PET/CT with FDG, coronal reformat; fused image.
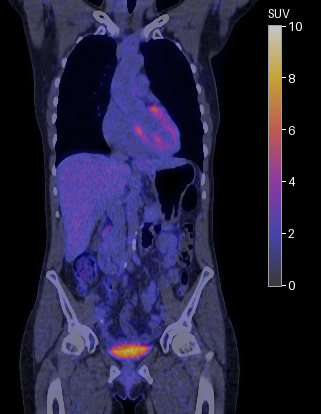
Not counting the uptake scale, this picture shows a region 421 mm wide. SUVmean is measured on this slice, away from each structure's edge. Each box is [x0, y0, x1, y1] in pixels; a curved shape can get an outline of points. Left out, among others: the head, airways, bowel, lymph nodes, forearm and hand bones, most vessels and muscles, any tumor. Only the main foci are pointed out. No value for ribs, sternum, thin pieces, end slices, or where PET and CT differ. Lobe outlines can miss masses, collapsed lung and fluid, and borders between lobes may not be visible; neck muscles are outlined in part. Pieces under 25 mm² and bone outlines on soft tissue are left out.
The plane lies in the middle of the trunk.
| Structure | Location | Uptake |
|---|---|---|
| bladder | [103, 339, 150, 361] | SUV up to 8.5 here |
| gallbladder | [91, 240, 98, 250] | - |
| liver | [57, 152, 130, 261] and [145, 157, 185, 168] | mean SUV 2.4 |
| lower lobe of the left lung | [175, 127, 202, 168] | mean SUV 0.4, well below the liver |
| lower lobe of the right lung | [56, 127, 108, 164] | mean SUV 0.4, well below the liver |
| middle lobe of the right lung | [56, 94, 108, 136] | mean SUV 0.4, well below the liver |
| upper lobe of the left lung | [140, 39, 200, 134] | mean SUV 0.4, well below the liver |
| upper lobe of the right lung | [60, 36, 115, 96] | mean SUV 0.4, well below the liver |
| pancreas | [144, 206, 155, 218] | mean SUV 1.9, below the liver |
| stomach with its contents | [140, 161, 194, 222] | mean SUV 0.4, well below the liver |
| left lobe of the thyroid | [131, 0, 141, 18] | - |
| right lobe of the thyroid | [121, 0, 130, 18] | - |
| heart muscle | outline 147,107 160,107 167,112 167,115 178,127 181,145 176,153 149,153 140,143 137,126 141,127 147,143 157,152 170,152 177,145 176,133 170,122 159,111 150,111 147,110 | mean SUV 3.1, above the liver |
| right atrium | [101, 99, 136, 149] | mean SUV 1.7, below the liver |
| left ventricle | [135, 109, 176, 151] | mean SUV 2.6, similar to the liver |
| right ventricle | [125, 139, 149, 156] | mean SUV 1.6, below the liver |
| aorta | [111, 54, 142, 115] and [125, 182, 138, 246] | mean SUV 1.7, below the liver |
| left common iliac artery | [133, 253, 139, 263] | - |
| right common iliac artery | [119, 260, 127, 271] | - |
| right external iliac artery | [95, 307, 97, 312] | - |
| left common iliac vein | [128, 260, 132, 269] | - |
| left external iliac vein | [160, 311, 162, 319] | - |
| right external iliac vein | [93, 313, 100, 321] | - |
| IVC | [107, 189, 123, 252] and [110, 152, 125, 162] | mean SUV 1.6, below the liver |
| pulmonary artery | [133, 75, 148, 95] | mean SUV 1.8, below the liver |
| left gluteus medius | [206, 283, 221, 338] | mean SUV 0.6 |
| right gluteus medius | [34, 292, 49, 346] | mean SUV 0.8 |
| left gluteus minimus | [195, 290, 209, 342] | mean SUV 0.7 |
| right gluteus minimus | [50, 285, 61, 331] | mean SUV 0.7 |
| left iliopsoas muscle | [161, 277, 199, 323] and [187, 362, 195, 374] | mean SUV 0.7 |
| right iliopsoas muscle | [63, 287, 94, 325] and [62, 358, 72, 374] | mean SUV 0.7 |
| left iliac bone and acetabulum | outline 204,266 208,266 213,273 200,288 198,301 195,303 195,308 190,317 190,327 188,331 176,332 171,337 170,344 167,345 167,351 163,351 159,344 159,339 166,328 170,324 177,322 182,316 187,303 196,291 | mean SUV 1.0 |
| left pubis | [137, 363, 152, 383] | - |
| right iliac bone and acetabulum | outline 49,270 55,272 59,286 73,311 73,316 77,323 81,326 86,326 94,333 97,339 97,347 91,353 83,340 82,342 80,336 68,331 68,322 60,304 58,290 46,276 46,272 | mean SUV 1.1 |
| right pubis | [109, 365, 120, 381] | - |
| left clavicle | [142, 15, 167, 36] | mean SUV 0.7 |
| right clavicle | [93, 11, 117, 35] | mean SUV 0.7 |
| left femur | [195, 373, 213, 413] and [172, 333, 199, 357] and [206, 352, 211, 361] | mean SUV 0.6 |
| right femur | [47, 378, 64, 413] and [61, 333, 83, 355] | mean SUV 0.7 |
| right ribs | [93, 26, 104, 35] and [76, 37, 81, 44] and [62, 58, 66, 66] and [55, 79, 59, 87] and [54, 97, 57, 106] and [52, 114, 56, 123] and [53, 135, 56, 145] and [52, 165, 55, 175] and [53, 187, 56, 194] | - |
| left ribs | [153, 30, 162, 38] and [175, 43, 180, 50] and [190, 64, 194, 72] and [196, 84, 200, 93] and [200, 107, 202, 113] and [203, 124, 206, 132] and [203, 144, 206, 156] and [201, 174, 203, 184] and [201, 191, 204, 198] | - |